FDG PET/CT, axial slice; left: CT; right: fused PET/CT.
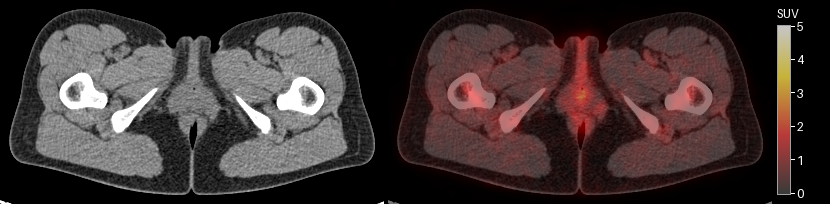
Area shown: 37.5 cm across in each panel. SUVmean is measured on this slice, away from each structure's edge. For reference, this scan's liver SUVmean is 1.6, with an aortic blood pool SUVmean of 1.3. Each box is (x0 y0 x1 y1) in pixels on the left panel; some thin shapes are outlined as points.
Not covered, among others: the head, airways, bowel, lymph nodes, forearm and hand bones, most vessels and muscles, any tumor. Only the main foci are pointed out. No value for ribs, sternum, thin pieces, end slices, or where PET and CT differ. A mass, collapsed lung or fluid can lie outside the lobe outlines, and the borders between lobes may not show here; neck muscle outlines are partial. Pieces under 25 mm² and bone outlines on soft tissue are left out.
Pelvic level.
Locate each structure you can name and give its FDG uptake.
Left gluteus maximus, (223 121 342 176), mean SUV 0.4. Right gluteus maximus, (41 115 159 174), mean SUV 0.4. Left ischiopubic ramus and ischium outline 236,96 269,119 269,128 266,133 248,116: mean SUV 1.0. Right ischiopubic ramus and ischium outline 153,89 155,90 151,98 141,106 129,124 116,131 112,124 113,114 134,105: mean SUV 1.1. The left femur is at (277 77 323 114), mean SUV 1.0. The right femur is at (60 72 106 109), mean SUV 1.1.